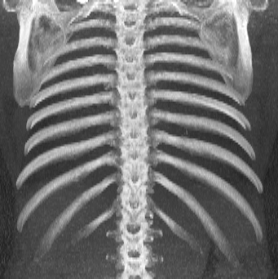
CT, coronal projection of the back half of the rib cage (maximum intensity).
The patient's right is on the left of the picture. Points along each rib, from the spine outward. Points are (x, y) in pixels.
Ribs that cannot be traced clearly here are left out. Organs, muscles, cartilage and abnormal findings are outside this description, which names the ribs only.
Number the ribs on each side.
Left 1st rib: (182, 4)
Left 2nd rib: (160, 8)
Right 3rd rib: (100, 22)
Left 3rd rib: (159, 22) (180, 22)
Right 4th rib: (100, 41) (80, 45) (60, 55)
Left 4th rib: (159, 40) (180, 40) (200, 44)
Right 5th rib: (101, 59) (80, 63) (59, 69)
Left 5th rib: (159, 57) (180, 59) (201, 62)
Right 6th rib: (101, 79) (81, 83) (60, 87)
Left 6th rib: (159, 75) (180, 77) (201, 81)
Right 7th rib: (102, 97) (82, 102) (61, 106)
Left 7th rib: (160, 95) (181, 97) (203, 101)
Right 8th rib: (103, 118) (83, 123) (62, 129)
Left 8th rib: (161, 114) (182, 120) (203, 123)
Right 9th rib: (104, 139) (84, 146) (63, 152)
Left 9th rib: (162, 137) (184, 143) (205, 148)
Right 10th rib: (105, 159) (84, 170) (63, 180)
Left 10th rib: (163, 157) (184, 166) (205, 175)
Right 11th rib: (105, 182) (84, 198) (63, 220)
Left 11th rib: (163, 180) (184, 195) (204, 218)
Right 12th rib: (104, 216) (84, 232)
Left 12th rib: (163, 216) (184, 234)